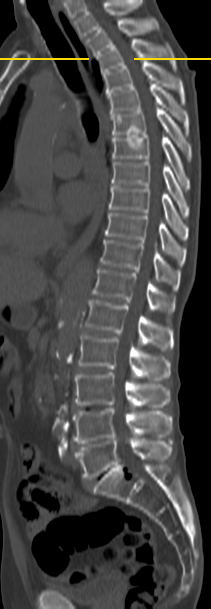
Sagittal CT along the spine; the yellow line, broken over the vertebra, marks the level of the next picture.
The line runs through the body of T3.
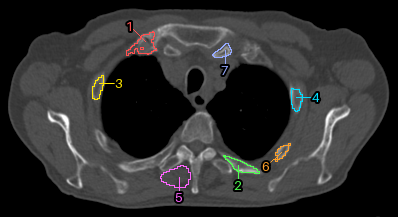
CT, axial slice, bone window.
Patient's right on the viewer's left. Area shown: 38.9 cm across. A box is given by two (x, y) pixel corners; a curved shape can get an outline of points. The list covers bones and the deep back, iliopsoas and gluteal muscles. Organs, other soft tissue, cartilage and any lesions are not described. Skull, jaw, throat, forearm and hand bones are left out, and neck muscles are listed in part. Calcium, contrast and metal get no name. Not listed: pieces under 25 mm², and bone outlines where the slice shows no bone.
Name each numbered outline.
1: right 1st rib
2: left 4th rib
3: right 2nd rib
4: left 2nd rib
5: right deep back muscles
6: left 3rd rib
7: left clavicle
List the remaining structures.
T3 vertebra: (181, 112)-(213, 142) and (183, 157)-(202, 193)
Part of T4: (160, 145)-(193, 170) and (214, 159)-(231, 171) and (198, 148)-(214, 158)
Left 1st rib: (241, 45)-(271, 67)
Right 3rd rib: (95, 129)-(109, 151)
Right 4th rib: outline (174, 142) (170, 155) (158, 165) (130, 172) (119, 166) (124, 162) (151, 157)
Sternum: (167, 24)-(227, 48)
Right clavicle: (163, 42)-(180, 55)
Left scapula: outline (342, 104) (346, 104) (350, 111) (332, 131) (332, 145) (325, 162) (330, 178) (318, 182) (322, 165) (313, 156) (290, 167) (272, 193) (268, 188) (269, 180) (317, 146) (327, 111)
Right scapula: outline (48, 110) (68, 116) (74, 146) (86, 159) (97, 160) (114, 177) (126, 180) (128, 186) (123, 192) (114, 191) (116, 186) (112, 178) (97, 165) (81, 167) (80, 187) (67, 182) (76, 171) (76, 162) (66, 144) (63, 129) (48, 119)
Left deep back muscles: (201, 166)-(230, 187)